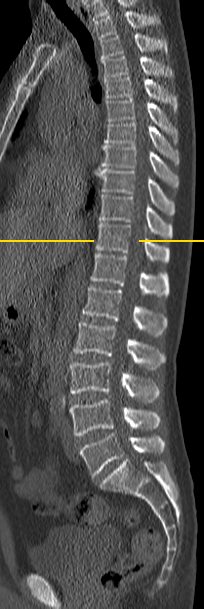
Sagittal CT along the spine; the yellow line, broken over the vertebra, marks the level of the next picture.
The line crosses the T11 vertebral body.
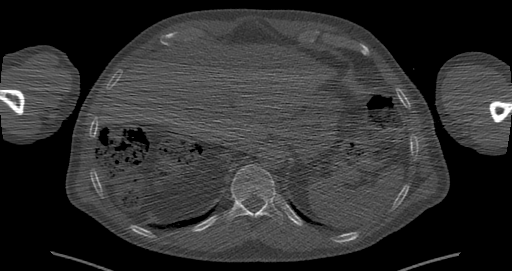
CT, axial slice, bone window.
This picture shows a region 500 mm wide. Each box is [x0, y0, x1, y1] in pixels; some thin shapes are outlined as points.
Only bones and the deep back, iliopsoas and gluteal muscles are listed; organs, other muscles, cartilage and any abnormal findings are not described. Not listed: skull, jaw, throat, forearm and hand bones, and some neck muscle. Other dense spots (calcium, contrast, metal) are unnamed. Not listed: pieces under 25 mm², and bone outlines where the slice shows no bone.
| Structure | Location |
|---|---|
| T11 vertebra | [224, 164, 282, 222] |
| left 7th rib | [395, 87, 410, 106] |
| left 8th rib | [411, 135, 417, 156] |
| left 9th rib | [392, 184, 408, 208] |
| left 10th rib | [331, 232, 357, 242] |
| left 11th rib | [276, 196, 302, 225] |
| right 7th rib | [107, 69, 122, 88] |
| right 8th rib | [91, 117, 97, 136] |
| right 9th rib | [91, 169, 102, 196] |
| right 10th rib | [129, 224, 154, 237] |
| right 11th rib | [192, 216, 216, 231] |
| left humerus | [488, 100, 511, 122] |
| right humerus | [0, 88, 24, 114] |
| left deep back muscles | [258, 220, 317, 248] |
| right deep back muscles | [192, 218, 250, 245] |